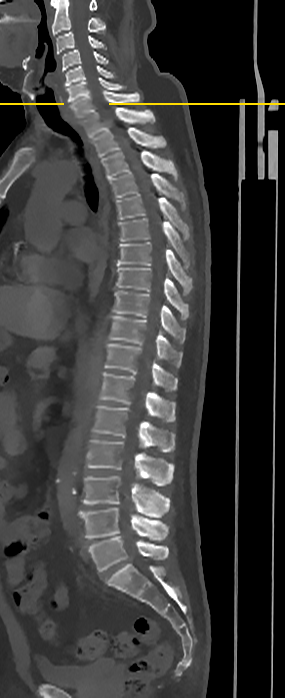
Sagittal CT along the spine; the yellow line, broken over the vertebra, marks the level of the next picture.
The slice is at C7.
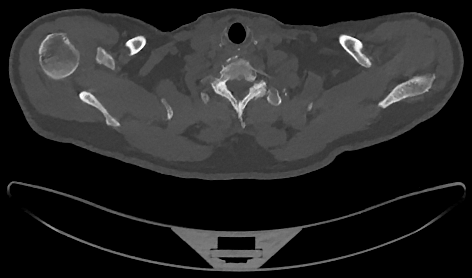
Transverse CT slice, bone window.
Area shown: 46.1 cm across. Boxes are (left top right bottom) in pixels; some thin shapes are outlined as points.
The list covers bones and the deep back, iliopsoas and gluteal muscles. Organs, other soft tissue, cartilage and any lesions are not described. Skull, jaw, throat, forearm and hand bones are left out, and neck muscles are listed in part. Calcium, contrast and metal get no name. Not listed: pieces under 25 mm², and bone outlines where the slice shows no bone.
C7 vertebra: outline 240,60 248,61 254,69 268,75 257,71 254,80 225,81 237,100 245,97 251,87 265,89 262,96 252,97 243,107 243,126 231,101 215,92 210,83 201,82 208,75 219,78 221,67. Part of T1 at (268 87 280 105) and (254 81 265 88) and (201 93 208 102). Left clavicle: (335 31 372 65). Right clavicle: (129 32 148 51). The right humerus is at (35 32 80 81). The left scapula is at outline 421,68 427,68 424,79 426,88 421,93 405,96 374,111 396,86 420,77 424,73 and (368 49 380 61). The right scapula is at (83 43 115 78) and outline 84,91 91,91 99,99 115,121 122,126 122,130 110,127 99,108 87,104 80,98 81,92 and (163 108 169 121). Left deep back muscles (part) at (246 101 274 134). The right deep back muscles (part) are at (204 101 231 133).